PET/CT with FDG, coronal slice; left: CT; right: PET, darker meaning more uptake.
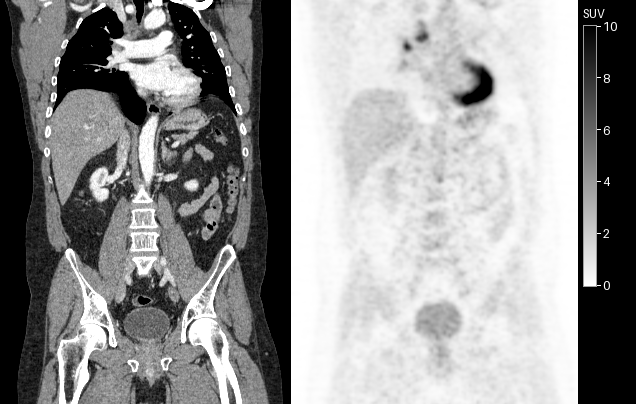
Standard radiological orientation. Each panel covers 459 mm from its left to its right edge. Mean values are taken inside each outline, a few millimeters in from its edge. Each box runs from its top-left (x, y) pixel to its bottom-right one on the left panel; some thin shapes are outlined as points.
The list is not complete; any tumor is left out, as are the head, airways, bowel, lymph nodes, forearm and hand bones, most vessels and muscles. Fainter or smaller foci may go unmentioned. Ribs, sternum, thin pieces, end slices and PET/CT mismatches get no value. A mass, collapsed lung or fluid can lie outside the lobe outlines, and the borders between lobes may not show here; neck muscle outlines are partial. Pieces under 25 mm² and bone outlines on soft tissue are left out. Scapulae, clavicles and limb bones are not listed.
The plane lies in the middle of the trunk.
Outlined structures:
Left adrenal: (161, 141) to (175, 165)
Left kidney: (184, 180) to (197, 190)
Right kidney: (90, 168) to (108, 201); mean SUV 2.1
Liver: (50, 89) to (124, 204); mean SUV 2.0
Lower lobe of the left lung: outline (208, 85) (227, 85) (235, 112) (216, 93) (200, 93) (203, 86)
Lower lobe of the right lung: outline (123, 72) (126, 74) (136, 98) (142, 101) (145, 106) (144, 116) (140, 122) (136, 123) (123, 112) (121, 94) (110, 90) (91, 87) (73, 88) (63, 94) (63, 97) (56, 103) (54, 108) (57, 98) (57, 78) (68, 76) (115, 78); mean SUV 0.7
Middle lobe of the right lung: (57, 58) to (122, 77); mean SUV 0.7
Upper lobe of the left lung: (162, 0) to (226, 85); mean SUV 0.9
Upper lobe of the right lung: (60, 8) to (122, 61); mean SUV 0.7
Pancreas: (172, 131) to (196, 143); mean SUV 2.1
Stomach with its contents: (163, 108) to (208, 130); mean SUV 2.4
Heart muscle: (165, 66) to (201, 107); above the display maximum of SUV 10
Left atrium: (131, 59) to (174, 93); mean SUV 2.3
Right atrium: (139, 88) to (141, 92)
Left ventricle: (167, 72) to (191, 97); mean SUV 4.9
Aorta: (139, 116) to (157, 183) and (143, 9) to (164, 28); mean SUV 2.0
Left iliac or femoral artery: outline (161, 256) (163, 256) (164, 259) (166, 260) (166, 263) (164, 265) (168, 268) (169, 272) (171, 273) (175, 283) (174, 285) (170, 282) (168, 277) (165, 275) (164, 271) (165, 266) (162, 265) (160, 261) (160, 257)
Left iliac or femoral vein: (169, 286) to (178, 301) and (153, 258) to (161, 271); mean SUV 1.5
Right iliac or femoral vein: (115, 257) to (133, 301); mean SUV 1.7
IVC: (116, 129) to (128, 168) and (137, 88) to (147, 97)
Portal or splenic vein: (172, 141) to (178, 147) and (96, 137) to (101, 140)
Pulmonary artery: (116, 30) to (171, 59); mean SUV 2.0
Left gluteus medius: (228, 262) to (248, 325); mean SUV 1.0
Right gluteus medius: (48, 257) to (71, 342); mean SUV 1.2
Left gluteus minimus: (215, 275) to (230, 327); mean SUV 1.3
Right gluteus minimus: outline (74, 278) (77, 280) (82, 292) (83, 307) (77, 324) (64, 335) (62, 333) (70, 320) (74, 308) (72, 287); mean SUV 1.6
Left iliopsoas muscle: outline (160, 197) (167, 202) (171, 210) (171, 216) (185, 238) (194, 269) (206, 270) (214, 257) (218, 255) (216, 267) (211, 275) (187, 299) (179, 290) (165, 258) (161, 234) (162, 227) (158, 218); mean SUV 0.8
Right iliopsoas muscle: (78, 201) to (127, 299); mean SUV 0.9
Left pelvic bone: outline (227, 244) (232, 247) (234, 258) (222, 273) (216, 285) (212, 300) (212, 307) (215, 313) (214, 320) (200, 320) (190, 327) (190, 324) (187, 325) (185, 328) (185, 340) (182, 342) (181, 330) (186, 306) (216, 269) (221, 250) and (160, 356) to (171, 370); mean SUV 1.3
Right pelvic bone: outline (67, 249) (73, 251) (80, 273) (106, 303) (106, 312) (110, 318) (116, 343) (114, 346) (109, 344) (109, 333) (106, 330) (103, 331) (96, 327) (84, 327) (80, 322) (84, 312) (84, 296) (78, 278) (65, 256) and (127, 360) to (138, 370); mean SUV 1.3
Vertebrae (parts of four levels): (133, 188) to (152, 201) and (129, 208) to (157, 227) and (130, 232) to (158, 250) and (133, 257) to (155, 273); mean SUV 2.2
Right ribs: (92, 3) to (103, 11) and (76, 18) to (81, 27) and (62, 39) to (67, 48) and (55, 57) to (59, 65) and (52, 76) to (56, 84) and (51, 93) to (56, 100) and (46, 107) to (51, 116) and (45, 127) to (49, 136) and (43, 148) to (48, 156) and (48, 176) to (51, 182)
Left ribs: (170, 0) to (182, 3) and (193, 9) to (199, 17) and (210, 32) to (216, 41) and (217, 49) to (223, 56) and (225, 66) to (230, 75) and (229, 86) to (233, 95) and (235, 103) to (241, 113) and (240, 124) to (244, 133) and (243, 148) to (246, 156)
Focal uptake in the chest, right of the midline, next to the upper lobe of the right lung and the pulmonary artery, at (111, 38) to (121, 52): SUV up to 8.5 here. A focus of increased uptake lies in the chest, near the midline, next to the pulmonary artery and the upper lobe of the right lung, at (122, 20) to (138, 42); SUV up to 7.7 here. Focal uptake in the chest, right of the midline, next to the middle lobe of the right lung, at (109, 59) to (116, 68): SUV up to 3.7 here. A focus of increased uptake lies in the lower neck or upper chest, left of the midline, at (189, 2) to (193, 5); SUV up to 3.3 here.
Further areas of uptake in the abdomen or pelvis: (139, 329) to (143, 332); SUV up to 4.2 here.